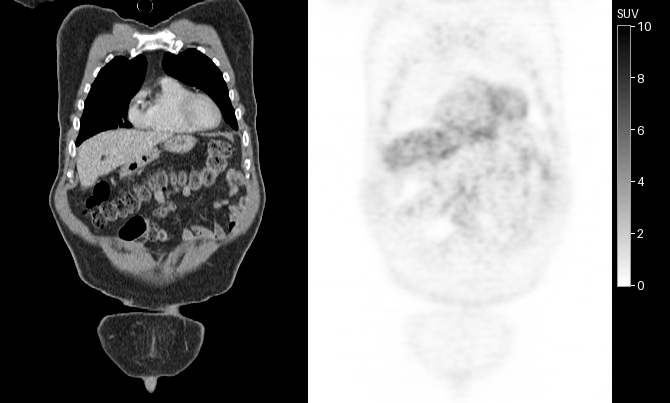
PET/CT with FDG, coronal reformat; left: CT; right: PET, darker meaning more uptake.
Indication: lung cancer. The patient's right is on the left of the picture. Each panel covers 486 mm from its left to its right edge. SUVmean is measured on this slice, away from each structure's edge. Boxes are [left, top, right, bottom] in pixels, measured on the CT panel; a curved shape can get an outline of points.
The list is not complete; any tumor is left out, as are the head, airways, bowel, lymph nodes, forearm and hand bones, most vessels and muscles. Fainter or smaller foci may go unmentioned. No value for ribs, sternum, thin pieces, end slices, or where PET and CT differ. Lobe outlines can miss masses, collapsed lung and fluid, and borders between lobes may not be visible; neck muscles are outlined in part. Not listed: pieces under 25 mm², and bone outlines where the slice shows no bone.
The plane lies in the front part of the trunk.
Liver [76, 129, 171, 186]: SUVmean 2.7. Right middle lobe, [76, 96, 130, 145], SUVmean 0.4. Left upper lobe outline 188,49 202,52 222,73 222,80 226,86 227,95 234,111 236,128 226,123 223,119 223,112 216,101 203,89 185,83 165,72 162,66 164,54 171,52 177,56 180,52: SUVmean 0.5. Right upper lobe [86, 54, 144, 98]: SUVmean 0.4. Stomach, [164, 135, 195, 153] and outline 154,148 158,152 155,158 128,175 120,177 119,169 122,165 135,157 148,154, SUVmean 1.7; within 1 cm of its outline or inside it: peak SUV 5.0 in this picture. Myocardium [178, 92, 221, 130]: SUVmean 3.0. Right atrium, [127, 90, 147, 126], SUVmean 1.8. The left ventricle is at [192, 99, 216, 126], SUVmean 2.4. Right ventricle, [145, 81, 193, 134], SUVmean 2.1. Pulmonary artery at [161, 77, 171, 83]. Sternum: [132, 30, 173, 55]. The right ribs are at [105, 54, 111, 61] and [93, 67, 99, 76] and [84, 84, 89, 93] and [78, 101, 83, 108] and [73, 118, 79, 128] and [68, 141, 74, 155]. Left ribs: [198, 47, 203, 51] and [213, 58, 218, 65] and [223, 73, 228, 81] and [229, 90, 232, 98] and [236, 109, 240, 119] and [243, 131, 247, 145] and [245, 159, 249, 168].